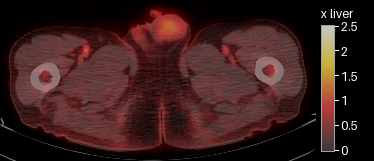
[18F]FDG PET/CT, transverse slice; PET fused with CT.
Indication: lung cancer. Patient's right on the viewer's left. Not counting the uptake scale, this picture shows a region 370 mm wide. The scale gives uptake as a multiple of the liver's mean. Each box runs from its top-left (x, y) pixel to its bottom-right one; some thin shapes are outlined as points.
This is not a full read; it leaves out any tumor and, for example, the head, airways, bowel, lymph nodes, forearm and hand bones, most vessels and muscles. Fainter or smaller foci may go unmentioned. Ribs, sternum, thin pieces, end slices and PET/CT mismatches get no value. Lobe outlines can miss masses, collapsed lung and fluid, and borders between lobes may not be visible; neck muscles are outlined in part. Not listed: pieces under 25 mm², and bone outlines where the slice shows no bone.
Level of the upper thighs, below the pelvic bones.
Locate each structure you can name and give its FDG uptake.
| Structure | Location | Uptake |
|---|---|---|
| left gluteus maximus | (217, 95) to (272, 129) | mean uptake 0.3 times the liver's |
| right gluteus maximus | (49, 99) to (115, 136) | mean uptake 0.3 times the liver's |
| left femur | (255, 56) to (283, 84) | mean uptake 0.4 times the liver's |
| right femur | (30, 62) to (59, 91) | mean uptake 0.4 times the liver's |